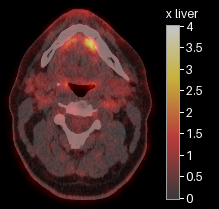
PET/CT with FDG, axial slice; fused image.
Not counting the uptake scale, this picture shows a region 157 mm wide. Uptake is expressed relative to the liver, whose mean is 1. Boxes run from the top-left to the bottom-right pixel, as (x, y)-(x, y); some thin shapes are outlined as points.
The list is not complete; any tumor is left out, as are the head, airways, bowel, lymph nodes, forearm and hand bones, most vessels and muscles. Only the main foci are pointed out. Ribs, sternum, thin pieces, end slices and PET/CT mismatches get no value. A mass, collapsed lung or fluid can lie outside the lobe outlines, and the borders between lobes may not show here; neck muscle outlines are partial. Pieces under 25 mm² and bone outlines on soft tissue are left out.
Level of the upper cervical spine.
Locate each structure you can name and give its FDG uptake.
Cervical vertebrae (parts of two levels): (58, 103)-(96, 115) and (55, 113)-(63, 123) and outline (60, 121) (63, 121) (70, 132) (77, 135) (86, 132) (93, 123) (99, 124) (99, 128) (92, 129) (79, 148) (72, 148)
A focus of increased uptake lies at the level of the upper neck, over 4 cm in front of the spine, near the midline, at (81, 37)-(96, 52); peak uptake 3.5 times the liver's mean. There is a focus of increased uptake at the level of the upper neck, over 4 cm in front of the spine, near the midline (peak uptake 2.0 times the liver's mean), at (64, 37)-(77, 48). Focal uptake at the level of the upper neck, right of the midline, in front of the spine, at (63, 80)-(68, 87): peak uptake 2.0 times the liver's mean. A focus of increased uptake lies at the level of the upper neck, left of the midline, in front of the spine, at (88, 83)-(95, 88); peak uptake 1.8 times the liver's mean.